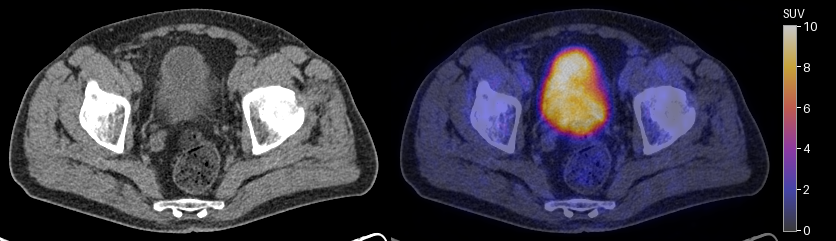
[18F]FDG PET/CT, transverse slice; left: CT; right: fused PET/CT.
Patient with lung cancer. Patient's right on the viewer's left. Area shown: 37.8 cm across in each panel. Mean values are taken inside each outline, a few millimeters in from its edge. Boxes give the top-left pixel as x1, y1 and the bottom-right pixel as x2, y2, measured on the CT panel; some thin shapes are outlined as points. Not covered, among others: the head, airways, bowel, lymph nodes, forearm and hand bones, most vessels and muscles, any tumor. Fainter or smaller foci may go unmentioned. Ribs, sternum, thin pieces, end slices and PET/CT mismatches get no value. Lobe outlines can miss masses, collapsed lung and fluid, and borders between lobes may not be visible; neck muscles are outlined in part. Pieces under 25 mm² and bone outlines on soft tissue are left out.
The slice passes through the pelvis.
The bladder is at x1=155 y1=46 x2=212 y2=117, peak above the display maximum of SUV 10. Left external iliac or femoral artery: x1=237 y1=57 x2=254 y2=69. Right external iliac or femoral artery at x1=121 y1=62 x2=131 y2=73. The left external iliac or femoral vein is at x1=227 y1=67 x2=240 y2=90. Right external iliac or femoral vein at x1=129 y1=71 x2=142 y2=92. Left gluteus maximus, outline 349,147 356,170 350,180 281,193 240,215 227,210 241,191 258,179 275,171 336,156, mean SUV 0.7. The right gluteus maximus is at outline 30,144 61,161 129,185 148,202 153,213 149,217 138,217 82,193 41,183 30,170 27,158, mean SUV 0.7. Left gluteus medius, x1=286 y1=91 x2=348 y2=161, mean SUV 0.7. Right gluteus medius, x1=27 y1=82 x2=71 y2=156, mean SUV 0.8. Left gluteus minimus, outline 312,84 319,85 322,90 319,120 305,140 284,149 306,120, mean SUV 0.8. Right gluteus minimus outline 67,90 72,94 77,123 96,146 75,140 61,123 60,104: mean SUV 0.9. The left iliopsoas muscle is at x1=241 y1=53 x2=297 y2=84, mean SUV 1.4. Right iliopsoas muscle x1=81 y1=53 x2=126 y2=93: mean SUV 1.4. Left iliac bone and acetabulum, x1=243 y1=85 x2=303 y2=153, mean SUV 1.3. Right iliac bone and acetabulum x1=80 y1=81 x2=129 y2=152: mean SUV 1.7. The sacrum is at x1=154 y1=199 x2=223 y2=217, mean SUV 1.2. Left femur: x1=281 y1=104 x2=289 y2=113.
Increased uptake in or close to the bladder lies at x1=148 y1=48 x2=217 y2=136; peak above the display maximum of SUV 10.